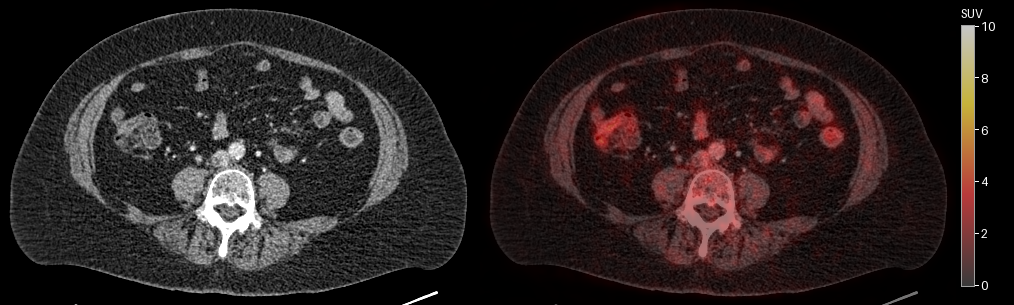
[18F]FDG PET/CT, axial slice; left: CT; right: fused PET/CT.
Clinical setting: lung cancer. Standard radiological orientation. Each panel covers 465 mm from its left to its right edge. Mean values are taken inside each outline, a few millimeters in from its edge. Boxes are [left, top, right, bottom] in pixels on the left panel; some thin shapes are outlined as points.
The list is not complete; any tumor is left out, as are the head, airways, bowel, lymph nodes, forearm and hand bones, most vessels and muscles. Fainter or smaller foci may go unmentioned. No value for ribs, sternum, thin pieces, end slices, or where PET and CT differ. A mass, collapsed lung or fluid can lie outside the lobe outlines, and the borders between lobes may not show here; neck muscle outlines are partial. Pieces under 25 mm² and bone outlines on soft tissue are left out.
Abdomen.
| Structure | Location | Uptake |
|---|---|---|
| aorta | [229, 143, 245, 158] | - |
| inferior vena cava | [212, 150, 228, 166] | SUVmean about 2.2 |
| left deep back muscles | [232, 227, 300, 269] | SUVmean about 1.0 |
| right deep back muscles | [155, 220, 219, 262] | SUVmean about 0.9 |
| left psoas | [260, 173, 288, 211] | SUVmean about 1.3 |
| right psoas | [175, 167, 205, 202] | SUVmean about 1.3 |
| vertebra | [197, 170, 260, 255] | SUVmean about 2.3 |